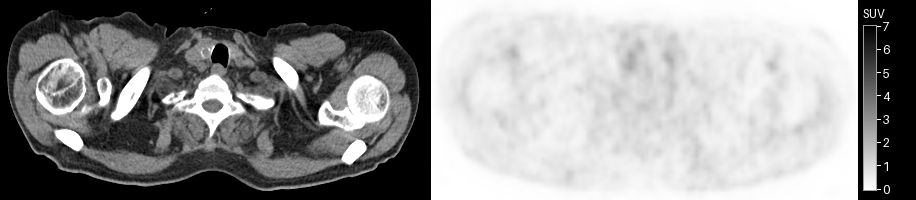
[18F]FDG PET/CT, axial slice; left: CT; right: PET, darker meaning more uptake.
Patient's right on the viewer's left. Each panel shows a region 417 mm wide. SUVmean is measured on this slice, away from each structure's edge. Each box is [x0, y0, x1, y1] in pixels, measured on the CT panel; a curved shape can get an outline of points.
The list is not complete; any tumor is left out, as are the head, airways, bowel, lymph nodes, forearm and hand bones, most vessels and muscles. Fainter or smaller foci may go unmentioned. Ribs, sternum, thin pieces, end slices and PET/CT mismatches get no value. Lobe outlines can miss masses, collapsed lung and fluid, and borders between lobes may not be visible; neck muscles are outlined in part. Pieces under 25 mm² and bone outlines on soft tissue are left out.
The slice passes through the thoracic inlet.
Left thyroid lobe at [222, 41, 242, 59]. Right thyroid lobe [196, 40, 216, 59]: SUVmean 1.6. Left deep back muscles [218, 117, 249, 147]: SUVmean 0.8. Right deep back muscles [175, 116, 204, 144]: SUVmean 0.9. Left clavicle, [273, 57, 298, 90], SUVmean 0.6. Right clavicle outline 145,67 149,73 135,102 123,116 111,118 109,114 125,87: SUVmean 0.5. Left humerus, [346, 75, 390, 124], SUVmean 0.4. Right humerus [36, 58, 86, 115]: SUVmean 0.5. Left scapula, [319, 101, 365, 131] and [342, 139, 366, 163], SUVmean 0.6. Right scapula outline 100,80 107,80 110,85 109,108 94,107 82,116 76,115 76,111 82,105 94,107 98,103 and [55, 129, 82, 150]: SUVmean 0.6. Vertebrae (parts of two levels) [199, 76, 227, 88] and outline 196,91 229,91 232,101 240,103 246,113 225,116 210,135 210,126 198,113 173,110 181,100 191,100: SUVmean 1.0. Right rib at [162, 92, 184, 102]. Left rib at [239, 95, 273, 108].